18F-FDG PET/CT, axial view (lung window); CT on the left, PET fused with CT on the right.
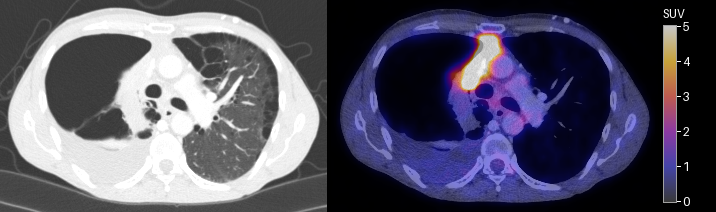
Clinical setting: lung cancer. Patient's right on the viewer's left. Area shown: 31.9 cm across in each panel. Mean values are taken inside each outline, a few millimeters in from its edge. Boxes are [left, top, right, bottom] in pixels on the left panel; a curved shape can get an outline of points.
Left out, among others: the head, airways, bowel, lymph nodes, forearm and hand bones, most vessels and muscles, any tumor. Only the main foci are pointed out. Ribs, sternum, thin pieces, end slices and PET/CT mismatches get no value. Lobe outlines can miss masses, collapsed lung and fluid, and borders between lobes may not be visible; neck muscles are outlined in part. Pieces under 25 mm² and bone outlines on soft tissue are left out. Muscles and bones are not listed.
The slice passes through the chest.
The left lower lobe is at [183, 126, 229, 182], SUVmean 0.4. Right lower lobe [59, 113, 151, 180] and [144, 109, 160, 123]: SUVmean 0.8. Right middle lobe: [95, 90, 126, 132]. Left upper lobe [173, 32, 279, 180]: SUVmean 0.3. The right upper lobe is at outline 103,33 143,38 145,49 130,65 132,59 126,47 115,38 96,37 73,48 66,58 69,115 58,123 47,102 46,75 50,61 64,44 73,39, SUVmean 0.2. Aorta, [159, 55, 182, 77] and [170, 113, 192, 134], SUVmean 1.4. The pulmonary artery is at [172, 73, 209, 123], SUVmean 1.1.